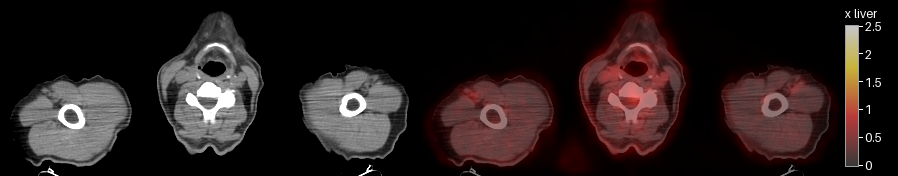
[18F]FDG PET/CT, axial slice; CT on the left, PET fused with CT on the right.
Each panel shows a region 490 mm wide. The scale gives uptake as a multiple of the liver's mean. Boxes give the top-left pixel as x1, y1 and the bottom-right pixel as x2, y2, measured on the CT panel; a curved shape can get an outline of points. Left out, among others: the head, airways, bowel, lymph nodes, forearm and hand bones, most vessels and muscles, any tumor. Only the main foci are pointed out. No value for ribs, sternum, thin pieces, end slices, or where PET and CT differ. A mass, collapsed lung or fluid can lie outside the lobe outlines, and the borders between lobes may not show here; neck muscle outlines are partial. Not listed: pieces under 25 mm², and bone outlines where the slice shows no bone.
Level of the middle cervical spine.
Left humerus x1=340 y1=93 x2=366 y2=116: mean uptake 0.2 times the liver's. The right humerus is at x1=59 y1=104 x2=83 y2=128, mean uptake 0.3 times the liver's. The cervical vertebrae (parts of two levels) are at outline 206,82 219,88 222,98 230,95 227,91 233,91 233,103 219,107 215,111 214,122 209,119 204,121 203,111 188,102 196,101 205,110 216,106 220,95 198,94 198,90 and x1=222 y1=92 x2=229 y2=97 and x1=187 y1=93 x2=196 y2=100.